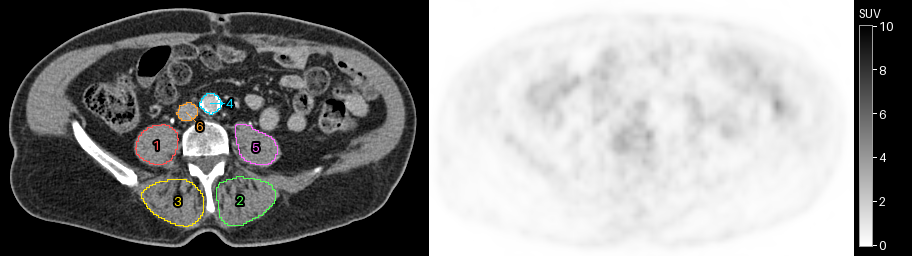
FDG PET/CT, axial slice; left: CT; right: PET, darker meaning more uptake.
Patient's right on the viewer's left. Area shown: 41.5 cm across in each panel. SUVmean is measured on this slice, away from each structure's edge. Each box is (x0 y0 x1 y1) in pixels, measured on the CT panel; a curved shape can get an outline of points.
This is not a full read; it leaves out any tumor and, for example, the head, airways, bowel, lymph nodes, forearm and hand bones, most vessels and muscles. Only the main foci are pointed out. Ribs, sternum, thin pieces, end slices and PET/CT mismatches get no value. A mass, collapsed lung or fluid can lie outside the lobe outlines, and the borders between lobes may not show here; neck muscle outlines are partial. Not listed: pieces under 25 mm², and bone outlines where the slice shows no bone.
Level of the iliac crests.
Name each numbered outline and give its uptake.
1: right psoas, SUVmean 0.7
2: left deep back muscles, SUVmean 0.6
3: right deep back muscles, SUVmean 0.7
4: aorta, SUVmean 1.9
5: left psoas, SUVmean 0.9
6: inferior vena cava, SUVmean 1.0
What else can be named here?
Left ilium: (309 167 320 174)
Right ilium: outline 75,121 99,150 134,173 137,184 122,183 105,164 82,148 73,134; SUVmean 1.1
Vertebra: (183 122 228 155) and outline 219,164 223,165 223,172 212,179 209,187 214,206 214,209 209,211 203,182 197,175 190,174 190,165 206,176; SUVmean 2.3